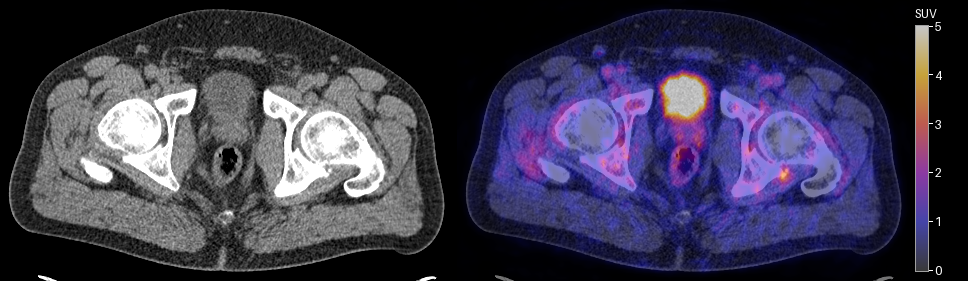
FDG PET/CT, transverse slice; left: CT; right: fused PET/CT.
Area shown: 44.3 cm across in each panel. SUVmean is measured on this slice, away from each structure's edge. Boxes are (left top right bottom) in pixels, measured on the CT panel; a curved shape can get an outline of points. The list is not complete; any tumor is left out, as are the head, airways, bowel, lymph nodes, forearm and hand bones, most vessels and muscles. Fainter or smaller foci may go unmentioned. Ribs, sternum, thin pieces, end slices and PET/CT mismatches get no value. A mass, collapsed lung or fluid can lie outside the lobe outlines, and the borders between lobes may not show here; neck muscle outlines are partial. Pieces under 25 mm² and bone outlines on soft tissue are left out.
Pelvis.
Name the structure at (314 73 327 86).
Left femoral artery.
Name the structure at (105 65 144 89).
Right iliopsoas, SUVmean about 0.7.
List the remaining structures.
Left femur: (301 111 385 196); SUVmean about 0.8
Left iliopsoas: (323 76 362 121); SUVmean about 0.8
Left femoral vein: (297 75 313 91)
Right femur: (97 98 160 156) and (80 156 111 182); SUVmean about 0.8
Right femoral vein: (157 70 169 83)
Urinary bladder: (204 72 252 116); peak over SUV 5, where the scale ends
Coccyx or lowest sacrum: (222 210 232 223)
Right hip bone around the acetabulum: outline 191,89 196,90 192,109 179,116 173,133 170,169 178,182 178,189 171,191 151,180 125,158 129,153 155,147 165,137 166,119 154,101; SUVmean about 1.7
Right gluteus medius: (48 116 84 175); SUVmean about 1.5
Left gluteus maximus: (246 182 418 251); SUVmean about 0.7
Right gluteus maximus: (36 172 202 249); SUVmean about 0.6
Left acetabulum, superior pubic ramus and ischium: outline 265,90 304,110 305,114 296,122 292,132 293,146 303,155 307,153 321,162 327,172 326,177 311,181 299,194 285,197 274,194 285,168 286,129 278,118 271,117 263,109; SUVmean about 1.4
Right femoral artery: (145 64 156 77)